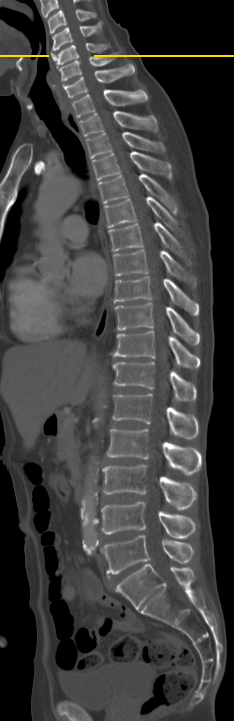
Sagittal CT along the spine; the yellow line, broken over the vertebra, marks the level of the next picture.
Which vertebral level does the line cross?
The line runs through the body of C5.
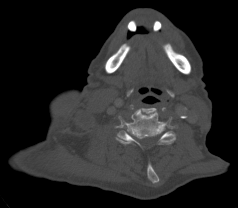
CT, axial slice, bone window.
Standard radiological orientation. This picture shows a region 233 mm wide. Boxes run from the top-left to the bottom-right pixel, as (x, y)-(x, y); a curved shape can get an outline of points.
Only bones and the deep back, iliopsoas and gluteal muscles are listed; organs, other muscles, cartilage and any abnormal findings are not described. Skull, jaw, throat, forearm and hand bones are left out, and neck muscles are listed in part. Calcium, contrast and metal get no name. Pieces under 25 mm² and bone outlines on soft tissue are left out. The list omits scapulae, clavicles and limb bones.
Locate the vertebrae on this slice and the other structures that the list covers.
[{"structure": "C5 vertebra", "location": "(116, 107)-(175, 137) and (161, 138)-(175, 143)"}, {"structure": "part of C6", "location": "(147, 161)-(159, 182) and (118, 130)-(143, 149) and (160, 130)-(175, 140) and (127, 127)-(135, 134)"}, {"structure": "left deep back muscles (part)", "location": "(156, 152)-(175, 172)"}, {"structure": "right deep back muscles (part)", "location": "(112, 153)-(137, 172)"}]